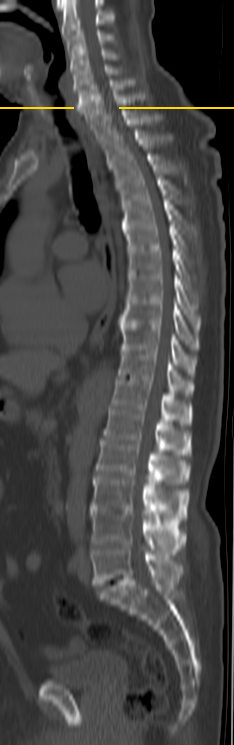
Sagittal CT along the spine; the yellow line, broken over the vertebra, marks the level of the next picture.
Level: C7.
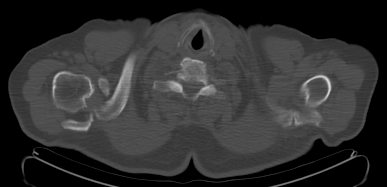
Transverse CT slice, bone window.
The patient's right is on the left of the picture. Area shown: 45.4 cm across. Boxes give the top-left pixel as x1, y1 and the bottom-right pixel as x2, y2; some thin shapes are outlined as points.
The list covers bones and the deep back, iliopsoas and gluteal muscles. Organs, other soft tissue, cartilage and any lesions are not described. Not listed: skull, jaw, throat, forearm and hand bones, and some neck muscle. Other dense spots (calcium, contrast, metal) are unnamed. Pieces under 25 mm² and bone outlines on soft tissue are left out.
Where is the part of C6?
At x1=186 y1=58 x2=202 y2=62.
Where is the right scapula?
At x1=62 y1=108 x2=93 y2=130 and x1=99 y1=79 x2=108 y2=93.
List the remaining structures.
Right humerus: x1=52 y1=71 x2=93 y2=112
C7 vertebra: x1=165 y1=59 x2=225 y2=84 and x1=192 y1=85 x2=215 y2=100 and x1=170 y1=85 x2=185 y2=97
Right clavicle: outline 129,59 132,59 132,66 128,93 122,109 108,119 97,117 93,108 113,94
Left deep back muscles (part): x1=195 y1=98 x2=217 y2=123
Left scapula: x1=293 y1=105 x2=320 y2=124
Left clavicle: x1=278 y1=111 x2=293 y2=125
Left humerus: x1=301 y1=74 x2=331 y2=107
Part of T1: x1=153 y1=81 x2=180 y2=91 and x1=214 y1=91 x2=224 y2=98
Right deep back muscles (part): x1=159 y1=95 x2=182 y2=121